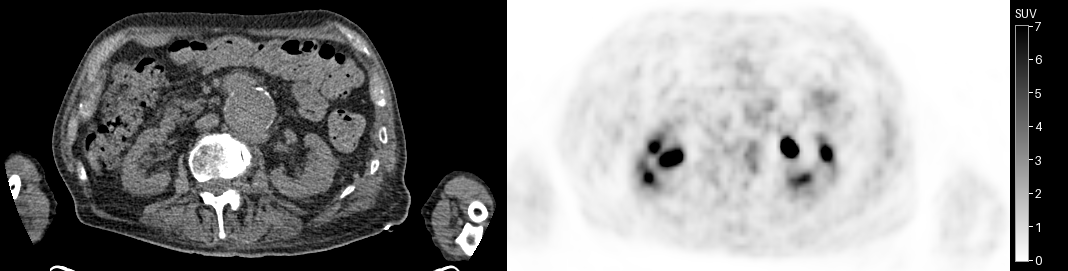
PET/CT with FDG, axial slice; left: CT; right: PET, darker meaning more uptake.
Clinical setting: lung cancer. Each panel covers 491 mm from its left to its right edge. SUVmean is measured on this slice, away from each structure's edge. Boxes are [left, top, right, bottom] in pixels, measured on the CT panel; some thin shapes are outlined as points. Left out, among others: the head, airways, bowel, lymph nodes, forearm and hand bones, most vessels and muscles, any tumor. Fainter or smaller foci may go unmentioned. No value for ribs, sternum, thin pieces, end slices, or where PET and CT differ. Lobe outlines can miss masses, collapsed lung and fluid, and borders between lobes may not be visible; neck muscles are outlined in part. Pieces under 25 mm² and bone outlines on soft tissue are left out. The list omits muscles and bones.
Abdomen.
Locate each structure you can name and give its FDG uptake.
The left kidney is at [271, 134, 336, 197], SUVmean 3.5. Right kidney [121, 129, 170, 194]: SUVmean 3.6. The liver is at [140, 34, 168, 46] and [87, 152, 97, 170]. Pancreas at [181, 98, 202, 113]. Aorta, [226, 87, 276, 133], SUVmean 1.8. The inferior vena cava is at [195, 114, 219, 128].
On PET there is increased uptake at [273, 135, 292, 158], [283, 173, 304, 187] and [312, 141, 326, 163], in or next to the left kidney (brightest of these: peak above SUV 7, the top of the scale). On PET there is increased uptake at [132, 162, 149, 185] and [140, 136, 176, 169], in or next to the right kidney (highest among them: peak above SUV 7, the top of the scale).